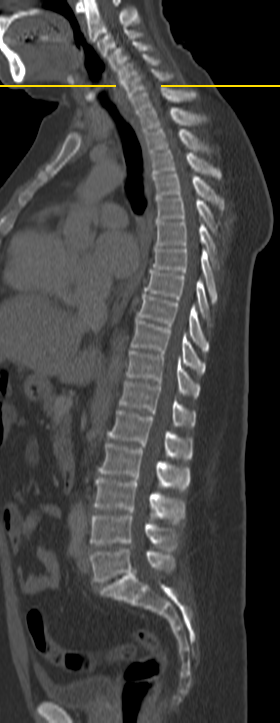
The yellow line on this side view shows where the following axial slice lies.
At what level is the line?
Level: C6.
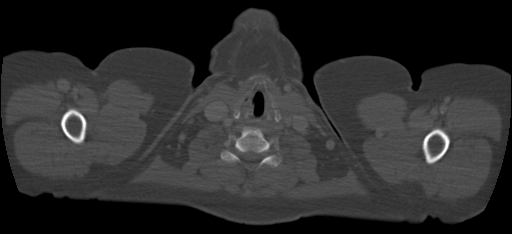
Axial CT, bone window.
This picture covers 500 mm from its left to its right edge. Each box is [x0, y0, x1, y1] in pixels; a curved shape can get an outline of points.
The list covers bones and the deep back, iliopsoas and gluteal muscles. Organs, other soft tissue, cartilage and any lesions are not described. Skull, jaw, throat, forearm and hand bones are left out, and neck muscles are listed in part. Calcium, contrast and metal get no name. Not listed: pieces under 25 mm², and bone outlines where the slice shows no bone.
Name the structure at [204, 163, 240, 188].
Right deep back muscles (part).
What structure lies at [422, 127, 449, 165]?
Left humerus.
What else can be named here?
C6 vertebra: [224, 130, 278, 152]
Part of C7: [261, 156, 281, 165] and [221, 151, 237, 159]
Left deep back muscles (part): [255, 168, 288, 193]
Right humerus: [61, 108, 86, 145]